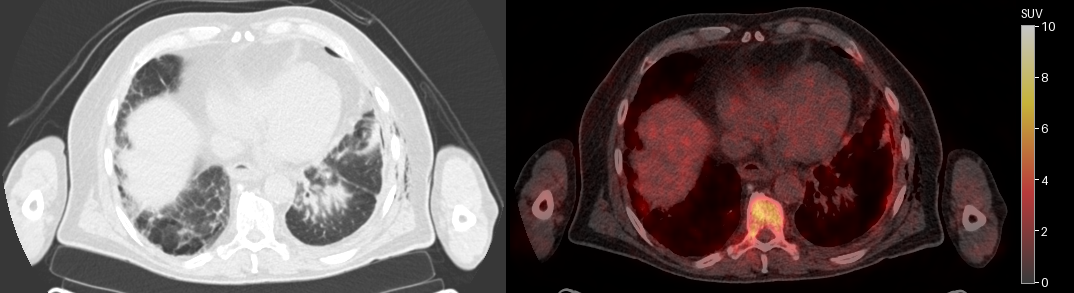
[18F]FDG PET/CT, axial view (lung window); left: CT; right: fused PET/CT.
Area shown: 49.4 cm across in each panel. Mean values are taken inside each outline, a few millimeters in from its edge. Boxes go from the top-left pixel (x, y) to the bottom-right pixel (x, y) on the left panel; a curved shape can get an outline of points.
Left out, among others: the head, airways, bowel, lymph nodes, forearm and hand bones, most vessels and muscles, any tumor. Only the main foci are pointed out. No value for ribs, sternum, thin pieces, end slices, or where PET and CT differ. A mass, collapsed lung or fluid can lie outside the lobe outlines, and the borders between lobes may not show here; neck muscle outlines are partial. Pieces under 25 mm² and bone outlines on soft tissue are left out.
Level of the lung bases and upper abdomen.
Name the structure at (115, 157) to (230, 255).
Lower lobe of the right lung, mean SUV 0.9.
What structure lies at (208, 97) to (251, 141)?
Right atrium, mean SUV 1.5.
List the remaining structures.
Aorta: (264, 174) to (294, 202); mean SUV 1.3
Left ribs: (337, 43) to (351, 61) and (375, 89) to (388, 110) and (392, 136) to (397, 159) and (383, 186) to (394, 216) and (320, 251) to (354, 262)
Left paraspinal muscles: (260, 251) to (308, 272); mean SUV 1.0
Sternum: (245, 32) to (252, 39) and (233, 33) to (239, 40)
Vertebrae (parts of two levels): (220, 194) to (288, 259) and (251, 254) to (256, 272); mean SUV 4.9
Left ventricle: (268, 85) to (334, 151); mean SUV 1.5
Lower lobe of the left lung: (284, 162) to (376, 245); mean SUV 0.7
Left atrium: (263, 142) to (283, 159)
Upper lobe of the left lung: (323, 111) to (384, 195); mean SUV 0.9 away from the focus
IVC: (211, 134) to (243, 158); mean SUV 1.1
Left humerus: (452, 205) to (475, 231); mean SUV 0.8
Middle lobe of the right lung: outline (164, 54) (179, 55) (187, 62) (182, 82) (174, 93) (155, 96) (130, 112) (123, 128) (130, 140) (130, 148) (117, 155) (115, 120) (132, 79) (141, 66); mean SUV 0.6
Heart muscle: outline (320, 76) (334, 80) (339, 86) (342, 94) (339, 124) (330, 141) (314, 155) (292, 159) (286, 152) (310, 142) (331, 119) (334, 88) (330, 84) (312, 88) (274, 123) (267, 138) (261, 131) (261, 120) (284, 97); mean SUV 1.3
Liver: (124, 102) to (197, 204); mean SUV 2.0
Right ventricle: (231, 63) to (320, 122); mean SUV 1.2
Right paraspinal muscles: (211, 251) to (250, 272); mean SUV 1.4
Right humerus: (22, 190) to (43, 220); mean SUV 1.5
Right ribs: (131, 50) to (148, 73) and (107, 100) to (117, 124) and (104, 149) to (111, 175) and (117, 208) to (142, 245) and (186, 253) to (212, 267)
A focus of increased uptake lies in the chest, left of the midline, next to the lower lobe of the left lung and the upper lobe of the left lung, at (375, 192) to (382, 208); SUV up to 3.4 here. Focal uptake in the upper lobe of the left lung, at (375, 131) to (382, 143): SUV up to 3.1 here. There is a focus of increased uptake in the chest, left of the midline, next to the upper lobe of the left lung (SUV up to 2.8 here), at (376, 122) to (380, 128).